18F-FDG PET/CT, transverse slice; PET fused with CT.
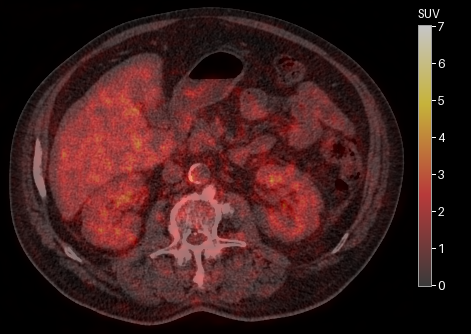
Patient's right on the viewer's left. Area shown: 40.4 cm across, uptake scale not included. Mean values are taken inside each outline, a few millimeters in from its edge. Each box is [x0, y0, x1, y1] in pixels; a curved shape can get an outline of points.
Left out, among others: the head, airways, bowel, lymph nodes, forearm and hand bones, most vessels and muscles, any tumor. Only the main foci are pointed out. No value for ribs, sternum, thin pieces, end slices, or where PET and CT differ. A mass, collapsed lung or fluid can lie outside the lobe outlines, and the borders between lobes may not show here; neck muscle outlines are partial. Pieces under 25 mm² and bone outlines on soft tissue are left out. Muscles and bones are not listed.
Abdomen.
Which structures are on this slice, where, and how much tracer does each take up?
Anatomy and uptake:
Gallbladder: [144, 104, 167, 126]; SUVmean 0.8
Left kidney: [254, 165, 323, 241]; SUVmean 2.0
Right kidney: [82, 174, 143, 249]; SUVmean 2.1
Liver: [47, 53, 172, 218]; SUVmean 2.0
Pancreas: [188, 119, 218, 150]; SUVmean 1.4
Stomach: [173, 50, 246, 112]; SUVmean 0.7
Aorta: [188, 164, 209, 183]; SUVmean 1.7
Inferior vena cava: [162, 164, 183, 183]; SUVmean 1.3